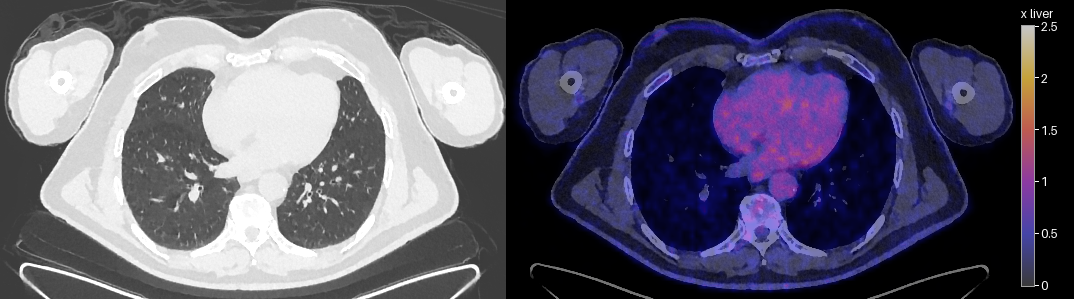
FDG PET/CT, axial slice (lung window); left: CT; right: fused PET/CT.
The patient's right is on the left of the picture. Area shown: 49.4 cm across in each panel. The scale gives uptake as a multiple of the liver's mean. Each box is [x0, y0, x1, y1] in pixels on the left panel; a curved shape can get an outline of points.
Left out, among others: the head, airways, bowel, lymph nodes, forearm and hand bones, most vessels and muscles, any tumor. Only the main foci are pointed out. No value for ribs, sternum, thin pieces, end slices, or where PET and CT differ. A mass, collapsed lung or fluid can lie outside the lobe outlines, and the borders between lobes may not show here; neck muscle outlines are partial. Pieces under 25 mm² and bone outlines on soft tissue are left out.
The slice passes through the chest.
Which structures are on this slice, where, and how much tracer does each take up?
The lower lobe of the left lung is at [276, 131, 386, 248], about 0.2 x liver. The lower lobe of the right lung is at [121, 120, 238, 250], about 0.2 x liver. Middle lobe of the right lung [129, 67, 212, 133]: about 0.2 x liver. Upper lobe of the left lung, [326, 76, 383, 149], about 0.1 x liver. Heart muscle, outline 314,72 327,75 338,84 341,110 327,147 307,162 292,162 291,157 313,148 325,133 332,110 332,94 328,86 316,79 305,83 284,113 263,123 259,130 258,123 291,84, about 0.9 x liver. Left atrium [235, 137, 290, 168]: about 0.9 x liver. Right atrium [202, 95, 254, 151]: about 0.8 x liver. Left ventricle, [260, 80, 331, 156], about 0.9 x liver. The right ventricle is at [226, 66, 307, 125], about 0.8 x liver. The aorta is at [258, 173, 288, 199], about 0.9 x liver. Left paraspinal muscles [257, 246, 304, 270]: about 0.3 x liver. Right paraspinal muscles [203, 246, 248, 268]: about 0.3 x liver. Left humerus, [442, 80, 464, 103], about 0.2 x liver. Right humerus [49, 70, 71, 92]: about 0.1 x liver. Sternum at [233, 53, 265, 65]. The vertebrae (parts of two levels) are at [230, 194, 271, 239] and [239, 240, 263, 255], about 0.7 x liver. Right ribs at [135, 69, 160, 96] and [114, 129, 124, 154] and [114, 177, 122, 203] and outline 229,221 234,231 219,250 197,256 190,255 191,252 217,239 226,230 and [131, 223, 168, 257]. The left ribs are at [337, 56, 364, 80] and [382, 108, 391, 136] and [385, 158, 391, 187] and [342, 215, 374, 251] and outline 273,221 287,241 311,250 317,255 306,256 280,248 268,232.